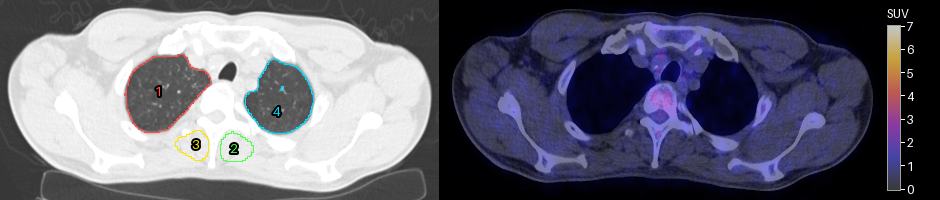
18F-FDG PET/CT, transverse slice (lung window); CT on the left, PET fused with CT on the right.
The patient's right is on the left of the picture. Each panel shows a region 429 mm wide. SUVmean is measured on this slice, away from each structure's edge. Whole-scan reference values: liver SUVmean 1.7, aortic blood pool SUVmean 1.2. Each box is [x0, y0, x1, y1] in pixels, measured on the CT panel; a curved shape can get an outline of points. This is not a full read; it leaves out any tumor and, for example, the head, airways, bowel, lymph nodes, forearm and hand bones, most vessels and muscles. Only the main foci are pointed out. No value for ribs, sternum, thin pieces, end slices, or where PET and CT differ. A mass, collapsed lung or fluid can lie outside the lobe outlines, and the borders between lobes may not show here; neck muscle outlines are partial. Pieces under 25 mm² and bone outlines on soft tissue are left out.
Chest.
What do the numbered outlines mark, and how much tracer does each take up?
1: right upper lobe, SUVmean 0.4, well below the liver
2: left deep back muscles, SUVmean 0.6
3: right deep back muscles, SUVmean 0.6
4: left upper lobe, SUVmean 0.4, well below the liver
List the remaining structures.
Left clavicle: [250, 46, 260, 54]
Right clavicle: [191, 38, 202, 53]
Left scapula: outline 367,112 377,113 381,123 363,130 338,158 335,168 339,177 323,181 317,171 302,165 285,168 290,158 315,163 337,154 351,142 361,117; SUVmean 1.1
Right scapula: outline 64,90 75,101 82,132 98,148 123,158 141,155 142,164 124,161 112,164 106,171 95,169 92,166 94,152 71,118 55,107 56,98; SUVmean 1.1
Sternum: [201, 22, 259, 50]
Vertebra: outline 215,84 227,85 233,94 231,109 234,119 247,124 250,133 245,135 234,127 221,133 211,167 211,139 205,127 197,122 207,119 217,125 228,116 220,109 201,110 206,90; SUVmean 2.0
Right ribs: [158, 30, 184, 53] and [115, 62, 131, 93] and [123, 122, 147, 140]
Left ribs: [274, 33, 294, 61] and [311, 96, 327, 124] and [236, 104, 260, 133] and [268, 136, 294, 149]